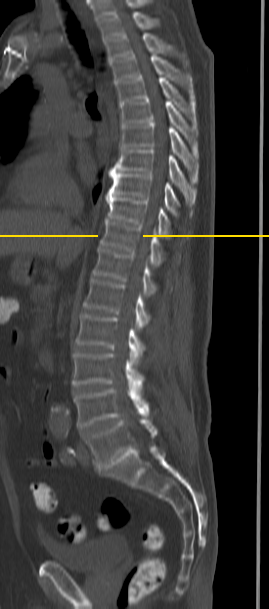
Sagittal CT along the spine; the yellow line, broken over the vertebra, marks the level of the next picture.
The slice is at T11.
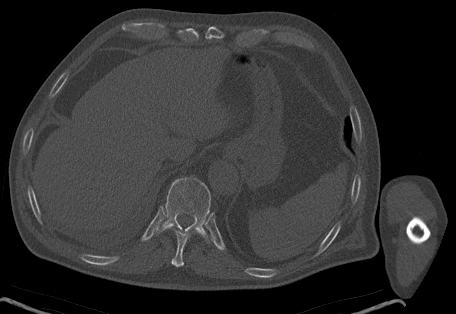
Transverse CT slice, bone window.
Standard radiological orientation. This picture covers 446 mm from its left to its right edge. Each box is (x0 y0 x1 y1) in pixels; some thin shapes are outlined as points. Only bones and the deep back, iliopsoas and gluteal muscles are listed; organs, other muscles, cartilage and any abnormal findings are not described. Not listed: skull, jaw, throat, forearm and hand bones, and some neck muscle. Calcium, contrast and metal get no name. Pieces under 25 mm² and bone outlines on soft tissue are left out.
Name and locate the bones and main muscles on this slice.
Part of T10: (171 231 189 265). The T11 vertebra is at (155 177 210 242). The left 7th rib is at (350 106 361 139). The left 8th rib is at (352 174 360 204). Left 9th rib: (315 222 340 256). Left 10th rib: (245 268 278 276). Left 11th rib: (206 213 226 250). Right 7th rib: (50 72 69 96). The right 8th rib is at (24 129 32 150). Right 9th rib: (27 186 41 224). Right 10th rib at (79 254 117 264). Right 11th rib at (141 207 164 241). The sternum is at (205 27 223 40). Left humerus at (406 215 430 244). Left deep back muscles at (185 242 237 276). Right deep back muscles at (124 237 172 270).